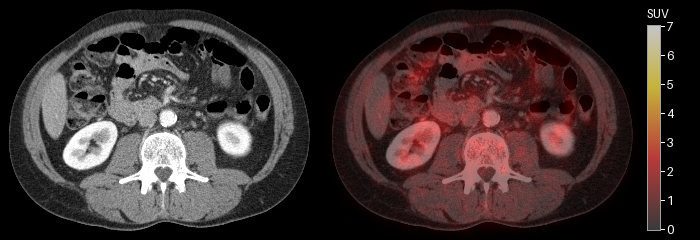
18F-FDG PET/CT, axial slice; CT on the left, PET fused with CT on the right.
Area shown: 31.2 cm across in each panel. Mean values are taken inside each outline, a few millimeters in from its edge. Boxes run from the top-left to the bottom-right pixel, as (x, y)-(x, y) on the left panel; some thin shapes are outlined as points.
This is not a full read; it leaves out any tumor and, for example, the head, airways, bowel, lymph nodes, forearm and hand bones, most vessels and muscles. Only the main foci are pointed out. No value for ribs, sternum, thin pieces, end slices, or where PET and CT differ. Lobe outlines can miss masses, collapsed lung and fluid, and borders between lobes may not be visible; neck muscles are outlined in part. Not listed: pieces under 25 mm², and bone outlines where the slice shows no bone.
Abdomen.
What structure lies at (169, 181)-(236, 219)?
Left deep back muscles, SUVmean about 0.7.
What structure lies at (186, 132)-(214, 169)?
Left psoas, SUVmean about 1.1.
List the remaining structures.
Right deep back muscles: (89, 184)-(159, 220); SUVmean about 0.7
Left kidney: (217, 123)-(250, 154); SUVmean about 1.7
Vertebra: outline (164, 132) (177, 136) (182, 143) (183, 165) (207, 180) (186, 177) (181, 191) (178, 184) (169, 179) (174, 170) (167, 165) (158, 165) (153, 169) (157, 179) (148, 184) (145, 192) (141, 192) (140, 179) (121, 183) (121, 178) (139, 172) (143, 166) (141, 149) (146, 138) and (161, 183)-(165, 192); SUVmean about 1.8
Liver: (41, 73)-(66, 137)
Aorta: (160, 110)-(174, 126)
Right psoas: (109, 135)-(139, 171); SUVmean about 0.9
Right kidney: (63, 121)-(116, 168)
Inferior vena cava: (138, 110)-(156, 126)